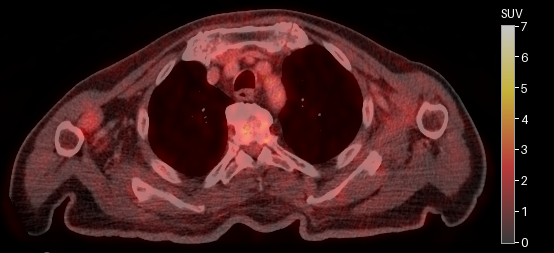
[18F]FDG PET/CT, axial view; fused image.
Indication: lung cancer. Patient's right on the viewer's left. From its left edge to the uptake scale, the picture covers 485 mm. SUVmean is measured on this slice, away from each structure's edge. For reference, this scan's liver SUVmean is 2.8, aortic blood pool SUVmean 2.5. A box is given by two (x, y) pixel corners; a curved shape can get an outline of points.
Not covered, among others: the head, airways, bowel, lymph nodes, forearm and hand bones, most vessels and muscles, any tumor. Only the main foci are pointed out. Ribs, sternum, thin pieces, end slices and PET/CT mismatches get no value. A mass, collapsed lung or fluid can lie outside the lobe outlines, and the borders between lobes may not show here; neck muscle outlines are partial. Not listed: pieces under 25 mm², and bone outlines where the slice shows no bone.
The slice passes through the chest.
The left upper lobe is at (279, 45)-(361, 161), SUVmean 0.6, well below the liver. Right upper lobe, (148, 62)-(232, 174), SUVmean 0.6, well below the liver. Aorta: (268, 81)-(283, 103). Left deep back muscles, (264, 167)-(293, 189), SUVmean 1.1. Right deep back muscles (225, 168)-(253, 195): SUVmean 1.0. The left humerus is at (416, 101)-(447, 138), SUVmean 1.2. The right humerus is at (55, 120)-(83, 155), SUVmean 1.2. Left scapula outline (374, 149) (381, 154) (381, 160) (372, 173) (362, 169) (332, 197) (313, 202) (308, 200) (310, 196) (317, 198) (337, 187): SUVmean 1.5. Right scapula, outline (133, 177) (185, 203) (201, 206) (201, 209) (198, 212) (175, 205) (167, 199) (155, 197) (155, 194) (142, 200) (132, 187), SUVmean 1.5. Sternum at (212, 23)-(278, 49). Vertebrae (parts of three levels) (230, 104)-(269, 114) and (227, 110)-(270, 144) and (259, 147)-(292, 171) and (222, 152)-(250, 183): SUVmean 2.5. The right ribs are at (182, 41)-(203, 60) and (156, 61)-(173, 84) and (139, 112)-(147, 138) and outline (230, 143) (236, 147) (233, 156) (226, 164) (220, 178) (207, 184) (208, 175) (227, 154) and (153, 162)-(180, 181). Left ribs at (299, 32)-(310, 47) and (325, 44)-(350, 69) and (362, 101)-(372, 126) and outline (273, 141) (281, 149) (309, 164) (315, 174) (308, 174) (294, 167) (289, 159) (280, 155) (273, 148) and (336, 145)-(360, 167).